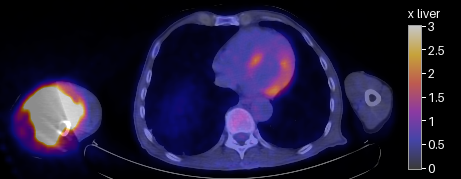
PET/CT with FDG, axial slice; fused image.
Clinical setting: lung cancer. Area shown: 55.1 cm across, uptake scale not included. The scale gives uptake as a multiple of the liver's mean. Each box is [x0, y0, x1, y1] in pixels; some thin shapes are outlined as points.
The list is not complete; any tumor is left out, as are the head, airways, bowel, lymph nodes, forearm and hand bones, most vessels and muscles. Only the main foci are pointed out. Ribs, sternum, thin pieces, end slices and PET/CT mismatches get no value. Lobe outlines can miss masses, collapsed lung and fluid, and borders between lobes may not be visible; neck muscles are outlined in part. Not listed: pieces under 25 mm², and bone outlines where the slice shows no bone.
The slice passes through the chest.
Lower lobe of the left lung [259, 52, 329, 146]: about 0.2 x liver. Lower lobe of the right lung [146, 73, 238, 154]: about 0.3 x liver. Middle lobe of the right lung, [151, 25, 237, 82], about 0.2 x liver. Upper lobe of the left lung: outline 262,21 280,22 293,28 312,51 297,63 296,52 288,38 274,27 262,25. Heart muscle outline 272,34 284,36 292,45 296,58 290,81 275,93 267,90 275,87 285,78 291,62 290,52 283,41 272,40 252,68 250,75 247,69 259,45: up to 2.1 x liver. Left atrium: [247, 78, 266, 91]. Right atrium [212, 53, 247, 87]: about 0.6 x liver. Left ventricle, [251, 40, 290, 89], about 0.9 x liver. Right ventricle [226, 28, 271, 68]: about 0.6 x liver. Aorta [251, 98, 272, 121]: about 0.6 x liver. IVC at [216, 78, 220, 84]. The left paraspinal muscles are at [245, 148, 286, 164], about 0.4 x liver. Right paraspinal muscles [199, 149, 238, 166]: about 0.4 x liver. Left humerus, [365, 89, 380, 106], about 0.2 x liver. Right humerus: [65, 121, 70, 131]. Sternum: [215, 16, 239, 25]. The vertebrae (parts of two levels) are at [226, 108, 255, 143] and [226, 143, 255, 157], about 1.1 x liver. Right ribs: [152, 48, 158, 57] and [147, 70, 150, 82] and [141, 88, 146, 99] and [140, 107, 144, 117] and [144, 129, 151, 140] and [165, 153, 180, 161]. Left ribs: [303, 34, 312, 45] and [320, 58, 326, 70] and [328, 78, 334, 90] and [330, 99, 333, 110] and [325, 122, 330, 134] and [255, 130, 271, 147] and [298, 144, 311, 153].
An area of increased uptake lies at the level of the chest, 26 cm right of the midline, covering [17, 83, 86, 149]; peak above the display maximum of 3 x liver.